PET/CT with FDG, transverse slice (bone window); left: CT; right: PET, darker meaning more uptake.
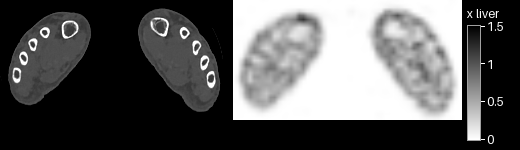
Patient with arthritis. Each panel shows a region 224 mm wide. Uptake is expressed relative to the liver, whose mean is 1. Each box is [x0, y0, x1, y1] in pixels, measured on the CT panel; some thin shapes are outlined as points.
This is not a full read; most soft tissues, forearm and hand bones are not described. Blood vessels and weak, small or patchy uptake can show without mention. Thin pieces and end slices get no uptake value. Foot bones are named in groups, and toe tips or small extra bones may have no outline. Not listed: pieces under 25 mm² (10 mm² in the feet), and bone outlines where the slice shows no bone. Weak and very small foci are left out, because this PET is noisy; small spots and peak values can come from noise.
The slice passes through the ankles or feet.
| Structure | Location | Uptake |
|---|---|---|
| left metatarsal bones | outline 194,40 200,41 202,53 209,58 209,68 216,75 213,90 207,87 206,74 200,68 200,58 194,54 192,47 and [151, 17, 169, 37] and [180, 26, 189, 39] | mean uptake 0.2 times the liver's |
| right metatarsal bones | outline 43,26 50,29 50,34 45,39 40,37 37,40 36,50 28,54 27,65 22,68 21,80 14,83 12,69 20,63 18,55 28,48 31,38 38,37 and [61, 20, 79, 39] | mean uptake 0.3 times the liver's |